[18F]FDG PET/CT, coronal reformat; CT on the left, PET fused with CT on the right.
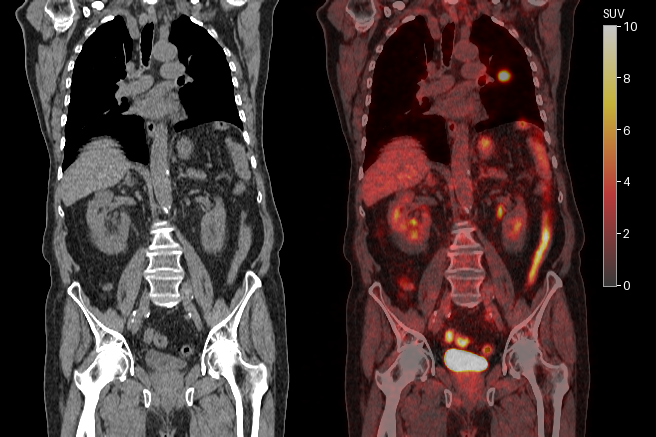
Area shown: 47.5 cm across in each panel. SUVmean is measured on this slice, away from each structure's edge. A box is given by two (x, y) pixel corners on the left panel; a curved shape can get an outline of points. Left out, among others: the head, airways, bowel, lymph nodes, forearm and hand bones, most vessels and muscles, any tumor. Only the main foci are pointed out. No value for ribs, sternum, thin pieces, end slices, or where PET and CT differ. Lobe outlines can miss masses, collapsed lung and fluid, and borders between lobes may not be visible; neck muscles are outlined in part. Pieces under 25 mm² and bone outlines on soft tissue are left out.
The plane lies in the middle of the trunk.
| Structure | Location | Uptake |
|---|---|---|
| left adrenal | (178, 167)-(186, 177) | - |
| right adrenal | (121, 171)-(135, 185) | - |
| bladder | (145, 349)-(185, 370) | peak above the display maximum of SUV 10 |
| left kidney | (201, 199)-(225, 250) | mean SUV 2.3 |
| right kidney | (86, 189)-(129, 252) and (113, 214)-(115, 222) | mean SUV 2.6 |
| liver | (60, 139)-(130, 205) | mean SUV 3.0 |
| lower lobe of the left lung | (175, 83)-(242, 130) | mean SUV 0.5 |
| lower lobe of the right lung | (62, 88)-(147, 170) | mean SUV 0.6 |
| middle lobe of the right lung | (97, 92)-(116, 104) | - |
| upper lobe of the left lung | (170, 17)-(231, 102) | mean SUV 0.7 away from the focus |
| upper lobe of the right lung | (71, 17)-(131, 93) | mean SUV 0.5 |
| pancreas | (188, 169)-(205, 179) | mean SUV 2.1 |
| stomach with its contents | (176, 137)-(191, 158) | mean SUV 3.9 |
| right lobe of the thyroid | (140, 15)-(144, 20) | - |
| left atrium | (135, 88)-(170, 117) | mean SUV 1.5 |
| aorta | (150, 124)-(172, 213) and (152, 43)-(176, 59) | mean SUV 1.9 |
| left iliac artery | (185, 283)-(192, 297) | - |
| right iliac artery | (127, 309)-(136, 327) | - |
| left iliac vein | outline (182, 283) (184, 283) (184, 293) (190, 298) (200, 317) (200, 329) (197, 329) (189, 311) (182, 303) (180, 293) | mean SUV 2.1 |
| right iliac vein | (132, 291)-(148, 333) | mean SUV 2.2 |
| portal or splenic vein | (187, 169)-(190, 172) | - |
| pulmonary artery | (121, 75)-(151, 95) and (161, 64)-(183, 78) | mean SUV 1.6 |
| left gluteus medius | (251, 289)-(272, 357) | mean SUV 1.4 |
| right gluteus medius | (60, 302)-(78, 365) | mean SUV 1.3 |
| left gluteus minimus | (238, 304)-(254, 359) | mean SUV 1.2 |
| right gluteus minimus | (77, 306)-(90, 361) | mean SUV 1.1 |
| left iliopsoas muscle | outline (185, 242) (193, 249) (207, 274) (213, 304) (217, 300) (228, 302) (240, 283) (242, 281) (245, 283) (243, 297) (231, 312) (214, 325) (208, 322) (189, 282) (187, 263) (184, 256) | mean SUV 1.4 |
| right iliopsoas muscle | outline (138, 249) (143, 261) (139, 288) (122, 327) (119, 331) (116, 331) (98, 320) (86, 307) (85, 300) (88, 300) (91, 306) (101, 311) (116, 309) (118, 307) (118, 289) (121, 276) | mean SUV 1.4 |
| left iliac bone and acetabulum | outline (248, 270) (257, 276) (259, 286) (248, 296) (240, 313) (235, 328) (237, 346) (234, 350) (224, 346) (215, 350) (208, 358) (208, 363) (205, 362) (205, 367) (210, 369) (214, 376) (209, 372) (202, 374) (201, 354) (208, 334) (213, 326) (231, 313) (241, 301) (246, 290) (246, 272) | mean SUV 1.3 |
| left ischiopubic ramus | (185, 386)-(193, 406) | mean SUV 0.8 |
| right iliac bone and acetabulum | outline (73, 281) (76, 281) (80, 287) (80, 297) (85, 307) (100, 323) (118, 332) (125, 339) (132, 358) (133, 374) (117, 355) (97, 352) (95, 334) (87, 317) (81, 306) (67, 292) | mean SUV 1.3 |
| right ischiopubic ramus | (143, 388)-(150, 406) | - |
| sacrum | (156, 302)-(175, 307) | - |
| left clavicle | (191, 0)-(197, 3) | - |
| right clavicle | (92, 2)-(101, 8) | - |
| left femur | (208, 345)-(266, 436) | mean SUV 0.8 |
| right femur | (74, 351)-(127, 436) | mean SUV 0.8 |
| left humerus | (226, 0)-(245, 5) | - |
| right humerus | (45, 0)-(74, 22) | mean SUV 0.6 |
| right scapula | (54, 21)-(72, 31) and (83, 8)-(89, 16) | mean SUV 1.3 |
| vertebrae (parts of five levels) | (147, 0)-(155, 3) and (156, 221)-(160, 224) and (150, 229)-(177, 248) and (144, 251)-(181, 271) and (146, 276)-(181, 295) | mean SUV 2.3 |
| right ribs | (101, 17)-(113, 22) and (85, 28)-(94, 37) and (74, 47)-(81, 52) and (68, 62)-(73, 70) and (66, 79)-(70, 87) and (65, 96)-(69, 106) and (60, 114)-(65, 125) and (60, 137)-(64, 151) and (58, 167)-(61, 179) and (58, 206)-(62, 215) | - |
| left ribs | (190, 17)-(201, 25) and (208, 30)-(216, 37) and (223, 49)-(230, 55) and (229, 62)-(234, 70) and (232, 79)-(237, 87) and (235, 96)-(240, 104) and (239, 111)-(245, 121) and (244, 131)-(248, 143) and (251, 158)-(255, 166) and (257, 191)-(261, 202) | - |
Increased uptake in or close to the bladder lies at (142, 338)-(186, 372); peak above the display maximum of SUV 10. On PET there is increased uptake at (196, 204)-(201, 217) and (212, 221)-(219, 232), in or next to the left kidney (highest among them: SUV up to 9.0 here). On PET there is increased uptake at (93, 210)-(98, 218), (107, 219)-(115, 226) and (109, 231)-(115, 237), in or next to the right kidney (highest among them: SUV up to 7.7 here).
There is a focus of increased uptake at the edge of the upper lobe of the left lung (peak above the display maximum of SUV 10), at (196, 69)-(209, 82). Focal uptake in the chest, left of the midline, next to the lower lobe of the left lung, at (218, 120)-(223, 127): SUV up to 5.1 here.
There is increased uptake outside the named organs at (227, 218)-(247, 280) (peak above the display maximum of SUV 10). Uptake is also increased at (144, 330)-(151, 342) and (182, 345)-(189, 352) (brightest of these: peak above the display maximum of SUV 10).